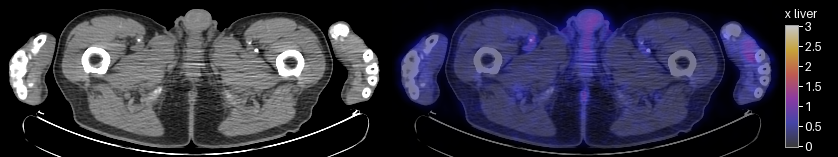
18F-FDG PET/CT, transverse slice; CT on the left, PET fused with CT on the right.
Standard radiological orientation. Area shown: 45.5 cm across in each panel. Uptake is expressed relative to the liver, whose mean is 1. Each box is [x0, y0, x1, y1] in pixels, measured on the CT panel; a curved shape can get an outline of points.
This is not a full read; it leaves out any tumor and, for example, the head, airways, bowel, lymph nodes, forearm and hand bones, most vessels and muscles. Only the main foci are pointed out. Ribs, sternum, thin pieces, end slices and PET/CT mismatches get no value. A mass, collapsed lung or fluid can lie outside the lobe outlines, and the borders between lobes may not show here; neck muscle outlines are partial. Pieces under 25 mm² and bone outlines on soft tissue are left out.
Level of the upper thighs, below the pelvic bones.
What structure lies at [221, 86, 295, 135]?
Left gluteus maximus, about 0.2 x liver.
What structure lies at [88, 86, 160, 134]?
Right gluteus maximus, about 0.2 x liver.
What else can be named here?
Right femur: [81, 47, 110, 74]; about 0.2 x liver
Left femur: [276, 50, 303, 76]; about 0.2 x liver